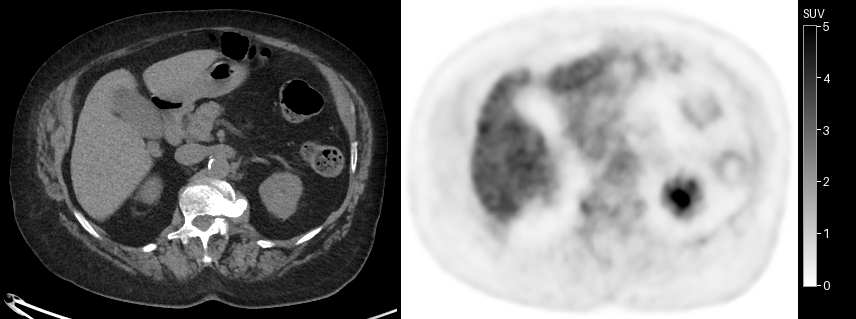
18F-FDG PET/CT, axial slice; CT on the left, PET in inverted gray scale on the right.
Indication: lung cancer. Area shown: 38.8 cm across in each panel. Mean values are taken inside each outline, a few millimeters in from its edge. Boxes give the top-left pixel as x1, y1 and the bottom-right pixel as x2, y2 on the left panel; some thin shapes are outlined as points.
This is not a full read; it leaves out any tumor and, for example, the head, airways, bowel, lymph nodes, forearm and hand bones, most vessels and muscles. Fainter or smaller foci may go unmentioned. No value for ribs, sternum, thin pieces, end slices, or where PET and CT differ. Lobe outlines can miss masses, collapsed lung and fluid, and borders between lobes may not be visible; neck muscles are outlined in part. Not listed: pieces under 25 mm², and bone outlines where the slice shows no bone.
Abdominal level.
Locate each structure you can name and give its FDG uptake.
[{"structure": "gallbladder", "location": "x1=113 y1=88 x2=159 y2=137", "uptake": "mean SUV 0.5, well below the liver"}, {"structure": "left kidney", "location": "x1=259 y1=171 x2=302 y2=218", "uptake": "mean SUV 3.9, above the liver"}, {"structure": "right kidney", "location": "x1=137 y1=176 x2=162 y2=203"}, {"structure": "liver", "location": "x1=71 y1=68 x2=152 y2=220 and x1=143 y1=50 x2=216 y2=98", "uptake": "mean SUV 3.1"}, {"structure": "pancreas", "location": "x1=185 y1=101 x2=221 y2=140", "uptake": "mean SUV 1.8, below the liver"}, {"structure": "stomach with its contents", "location": "x1=168 y1=61 x2=247 y2=104", "uptake": "mean SUV 1.7, below the liver"}, {"structure": "aorta", "location": "x1=208 y1=156 x2=229 y2=177", "uptake": "mean SUV 2.5, below the liver"}, {"structure": "IVC", "location": "x1=174 y1=142 x2=205 y2=164", "uptake": "mean SUV 2.0, below the liver"}, {"structure": "left paraspinal muscles", "location": "x1=213 y1=237 x2=277 y2=276", "uptake": "mean SUV 0.8"}, {"structure": "right paraspinal muscles", "location": "x1=135 y1=244 x2=199 y2=276", "uptake": "mean SUV 0.8"}, {"structure": "right psoas muscle", "location": "x1=174 y1=211 x2=179 y2=223"}, {"structure": "vertebrae (parts of two levels)", "location": "x1=221 y1=183 x2=229 y2=189 and x1=168 y1=186 x2=231 y2=244", "uptake": "mean SUV 2.0"}, {"structure": "right ribs", "location": "x1=75 y1=213 x2=98 y2=237 and x1=143 y1=245 x2=155 y2=250"}, {"structure": "left ribs", "location": "x1=351 y1=147 x2=356 y2=171 and x1=297 y1=228 x2=320 y2=243 and x1=257 y1=241 x2=272 y2=247"}]
Increased uptake in or close to the left kidney lies at x1=270 y1=189 x2=288 y2=208; peak above the display maximum of SUV 5.